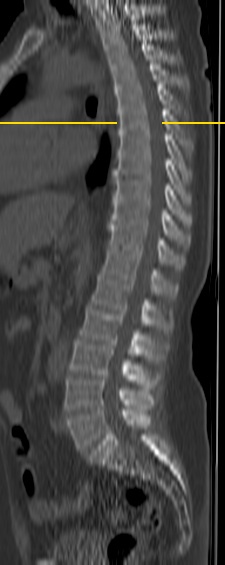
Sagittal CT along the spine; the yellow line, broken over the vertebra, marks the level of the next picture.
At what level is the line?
The line runs through the body of T6.
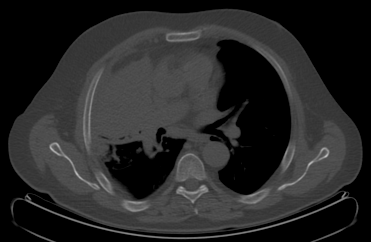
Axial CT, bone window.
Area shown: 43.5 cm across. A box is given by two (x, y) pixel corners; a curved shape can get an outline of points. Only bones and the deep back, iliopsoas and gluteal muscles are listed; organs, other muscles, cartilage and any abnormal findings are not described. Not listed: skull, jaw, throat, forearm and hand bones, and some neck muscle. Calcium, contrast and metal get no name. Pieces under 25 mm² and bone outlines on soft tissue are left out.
[{"structure": "T6 vertebra", "location": "(176, 154)-(205, 181) and (176, 187)-(207, 202)"}, {"structure": "left 4th rib", "location": "outline (258, 49) (266, 52) (278, 64) (288, 83) (290, 93) (288, 93) (274, 66)"}, {"structure": "left 5th rib", "location": "(281, 145)-(294, 172)"}, {"structure": "left 6th rib", "location": "(238, 189)-(268, 203)"}, {"structure": "right 4th rib", "location": "outline (101, 69) (91, 99) (90, 141) (87, 151) (83, 134) (84, 108) (91, 83)"}, {"structure": "right 5th rib", "location": "(96, 173)-(112, 193)"}, {"structure": "right 6th rib", "location": "(123, 201)-(147, 211)"}, {"structure": "sternum", "location": "(166, 31)-(199, 41)"}, {"structure": "left scapula", "location": "outline (323, 147) (328, 150) (326, 157) (313, 162) (299, 180) (277, 190) (283, 184) (293, 182) (300, 177) (307, 165)"}, {"structure": "right scapula", "location": "outline (53, 142) (57, 143) (70, 159) (78, 174) (83, 179) (95, 183) (99, 187) (98, 189) (80, 179) (74, 172) (70, 162) (50, 149) (50, 144)"}, {"structure": "left deep back muscles", "location": "(198, 196)-(226, 214)"}, {"structure": "right deep back muscles", "location": "(161, 197)-(190, 215)"}]